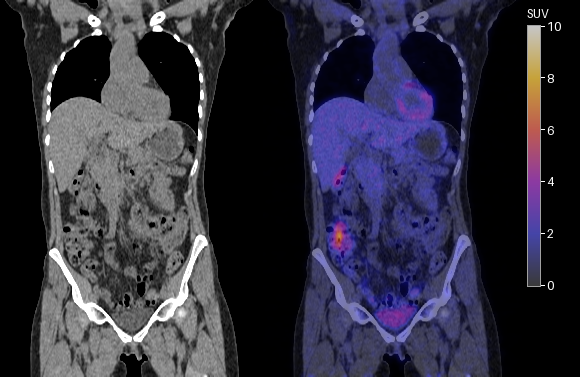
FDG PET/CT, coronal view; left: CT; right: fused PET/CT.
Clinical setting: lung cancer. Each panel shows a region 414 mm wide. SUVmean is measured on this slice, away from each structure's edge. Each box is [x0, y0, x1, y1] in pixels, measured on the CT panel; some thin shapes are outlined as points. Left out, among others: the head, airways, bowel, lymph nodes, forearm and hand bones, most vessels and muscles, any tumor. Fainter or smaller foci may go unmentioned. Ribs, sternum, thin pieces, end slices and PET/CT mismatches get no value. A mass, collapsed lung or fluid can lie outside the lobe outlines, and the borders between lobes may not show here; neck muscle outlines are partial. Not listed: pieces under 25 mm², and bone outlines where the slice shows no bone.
The plane lies in the middle of the trunk.
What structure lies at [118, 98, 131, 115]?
Right ventricle.
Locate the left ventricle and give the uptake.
At [130, 88, 166, 117]; SUVmean about 2.1, similar to the liver.
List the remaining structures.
Right atrium: [100, 75, 126, 110]; SUVmean about 1.1, below the liver
Right gluteus minimus: [53, 261, 65, 297]; SUVmean about 0.8
Left external iliac or femoral vein: [160, 289, 165, 299]
Right thyroid lobe: [118, 0, 124, 10]
Right clavicle: [88, 15, 99, 27]
Left thyroid lobe: [125, 0, 134, 10]
Left femur: [177, 308, 184, 316]
Right common iliac artery: [108, 221, 115, 237]
Left gluteus medius: [201, 249, 211, 295]; SUVmean about 1.0
Left clavicle: [150, 11, 164, 25]
Left upper lobe: [139, 32, 198, 108]; SUVmean about 0.3, well below the liver
Portal and splenic vein: [102, 148, 117, 157] and [94, 135, 103, 143]
Stomach: [146, 122, 183, 160]; SUVmean about 1.1, below the liver
Myocardium: outline 141,86 159,88 168,96 171,108 167,117 159,121 147,121 137,117 132,112 130,98 134,99 138,110 144,116 150,116 151,118 157,118 164,114 167,108 165,98 160,93 143,91; SUVmean about 2.3, similar to the liver
Right iliopsoas: [68, 266, 94, 301] and [67, 323, 82, 342]; SUVmean about 0.8
Right external iliac artery: [93, 285, 97, 290]
Urinary bladder: [112, 308, 152, 329]; peak SUV 4.1 in this picture
Pulmonary artery: [132, 58, 148, 82]; SUVmean about 1.3, below the liver
Gallbladder: [83, 150, 91, 160]
Left external iliac artery: [161, 283, 164, 288]
Right ribs: [98, 28, 100, 35] and [91, 30, 97, 35] and [73, 41, 78, 46] and [60, 53, 64, 61] and [53, 66, 56, 74] and [47, 83, 50, 91] and [46, 96, 49, 104] and [46, 109, 49, 121] and [45, 135, 48, 143] and [49, 161, 53, 172]
Pancreas: [91, 156, 117, 181] and [126, 146, 151, 164]; SUVmean about 1.9, similar to the liver
Right ilium, acetabulum and pubic bone: outline 53,248 56,248 70,277 75,281 82,303 92,302 103,309 112,322 131,338 129,340 123,342 111,323 97,323 90,320 85,309 77,305 71,293 73,290 71,283 64,275 57,261 49,254 50,249; SUVmean about 1.4
Right lower lobe: outline 64,90 75,90 100,100 77,95 76,97 61,100 51,110 52,94 63,92
Liver: [50, 98, 159, 192]; SUVmean about 2.1
Left lower lobe: [170, 103, 197, 132]; SUVmean about 0.3, well below the liver
Left gluteus minimus: [191, 259, 203, 301]; SUVmean about 1.0
Left iliopsoas: outline 190,249 190,260 179,281 178,290 173,295 166,295 165,283 167,279 182,267 and [179, 313, 195, 338]; SUVmean about 0.8
Right gluteus medius: [49, 272, 54, 282]
Right external iliac or femoral vein: [95, 291, 99, 299]
Right upper lobe: [62, 36, 109, 72]; SUVmean about 0.3, well below the liver
Aorta: [110, 36, 134, 89] and [107, 195, 115, 215]; SUVmean about 1.3, below the liver
Left ribs: [152, 26, 160, 31] and [174, 36, 178, 40] and [188, 45, 192, 52] and [194, 58, 199, 67] and [198, 73, 201, 82] and [200, 90, 202, 98] and [198, 107, 201, 115] and [197, 129, 200, 140] and [191, 161, 196, 173]
Left hip bone: outline 197,234 204,236 207,245 204,245 198,251 190,268 189,277 186,281 186,297 176,304 171,316 166,320 154,320 148,326 141,340 133,340 133,336 149,322 153,313 167,298 176,298 179,295 180,285 191,260 191,251; SUVmean about 1.6
Right middle lobe: [52, 64, 107, 98]; SUVmean about 0.3, well below the liver
On PET there is increased uptake at [132, 313, 137, 316], in or next to the urinary bladder (peak SUV 4.1 in this picture).
There is increased uptake outside the named organs at [71, 223, 80, 248] (peak SUV 7.4 in this picture).